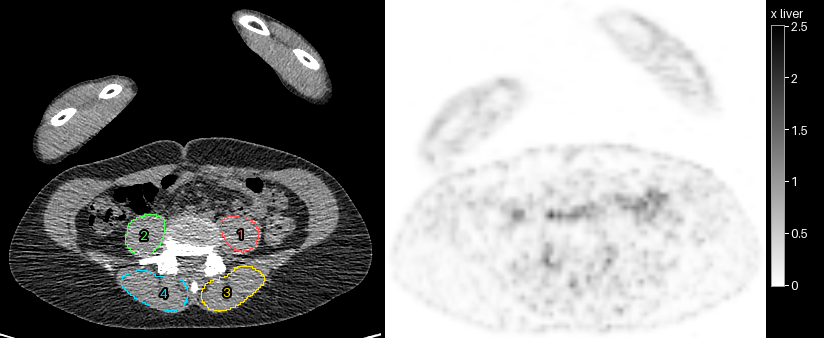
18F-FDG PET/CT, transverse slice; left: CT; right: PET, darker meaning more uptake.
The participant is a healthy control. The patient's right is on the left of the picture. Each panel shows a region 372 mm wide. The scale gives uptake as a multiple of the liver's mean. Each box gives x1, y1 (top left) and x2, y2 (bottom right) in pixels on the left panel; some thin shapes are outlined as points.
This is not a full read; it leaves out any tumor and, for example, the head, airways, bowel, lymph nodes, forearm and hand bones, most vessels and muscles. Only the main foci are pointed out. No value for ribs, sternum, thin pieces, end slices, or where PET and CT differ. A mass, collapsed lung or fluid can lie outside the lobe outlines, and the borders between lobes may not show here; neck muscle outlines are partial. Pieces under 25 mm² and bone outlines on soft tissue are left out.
Abdominal level.
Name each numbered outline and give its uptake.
1: left psoas, mean uptake 0.2 times the liver's
2: right psoas, mean uptake 0.2 times the liver's
3: left deep back muscles, mean uptake 0.2 times the liver's
4: right deep back muscles, mean uptake 0.2 times the liver's
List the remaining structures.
Left common iliac artery: x1=204 y1=209 x2=213 y2=218
Right common iliac artery: x1=184 y1=205 x2=195 y2=213
Right ilium: x1=100 y1=259 x2=110 y2=270
Vertebrae (parts of two levels): outline 168,239 181,245 212,246 210,253 221,257 223,272 205,264 209,253 176,255 176,264 161,273 155,262 139,262 160,256 167,250 165,240 and x1=205 y1=266 x2=216 y2=275 and x1=168 y1=268 x2=176 y2=273 and x1=193 y1=283 x2=196 y2=290; mean uptake 0.6 times the liver's